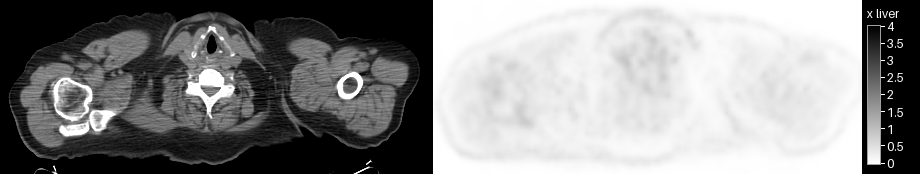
PET/CT with FDG, axial view; left: CT; right: PET, darker meaning more uptake.
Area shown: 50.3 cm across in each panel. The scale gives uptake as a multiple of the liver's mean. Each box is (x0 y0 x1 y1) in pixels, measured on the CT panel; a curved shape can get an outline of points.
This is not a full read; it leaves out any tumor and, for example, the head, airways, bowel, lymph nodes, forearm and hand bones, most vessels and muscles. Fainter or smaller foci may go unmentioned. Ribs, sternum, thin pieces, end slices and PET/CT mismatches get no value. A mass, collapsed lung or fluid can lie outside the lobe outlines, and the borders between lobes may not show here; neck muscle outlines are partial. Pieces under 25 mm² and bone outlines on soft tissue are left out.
Middle of the neck.
Structures:
Right thyroid lobe: (185 50 189 55)
Left deep back muscles (part): (214 102 233 124)
Right deep back muscles (part): (177 101 198 121); mean uptake 0.4 times the liver's
Right clavicle: (90 110 114 130); mean uptake 0.6 times the liver's
Left humerus: (338 72 362 98); mean uptake 0.4 times the liver's
Right humerus: (53 77 90 121); mean uptake 0.5 times the liver's
Right scapula: (61 112 90 135); mean uptake 0.3 times the liver's
Cervical vertebrae (parts of two levels): (201 69 221 80) and outline 202,78 208,81 222,78 224,86 233,86 230,96 221,96 213,103 210,117 204,100 199,95 186,92 188,82 196,84